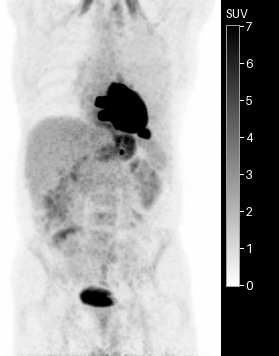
FDG PET of the trunk, maximum intensity projection, seen from the front, from the shoulders to the upper thighs; darker means more uptake.
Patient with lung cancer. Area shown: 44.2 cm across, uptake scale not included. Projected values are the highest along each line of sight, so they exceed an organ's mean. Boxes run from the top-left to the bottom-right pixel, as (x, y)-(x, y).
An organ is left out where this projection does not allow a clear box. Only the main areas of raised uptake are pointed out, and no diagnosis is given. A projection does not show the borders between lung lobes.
From top to bottom:
- Liver: (25, 115)-(133, 209); projected value about SUV 2.3
- Spleen: (129, 134)-(165, 182); projected value about SUV 2.2
- Left kidney: (125, 154)-(163, 215); peak SUV 4.6 in this picture
- Right kidney: (47, 170)-(83, 227); peak SUV 4.6 in this picture
- Urinary bladder: (78, 284)-(121, 314); peak above SUV 7, the top of the scale
An area of increased uptake lies in the chest, left of the midline, covering (92, 73)-(134, 129); peak above SUV 7, the top of the scale. Focal uptake in the lower chest or upper abdomen, left of the midline, at (136, 127)-(151, 139): peak above SUV 7, the top of the scale. A focus of increased uptake lies in the lower neck, right of the midline, at (80, 0)-(93, 14); peak SUV 4.6 in this picture. There is a focus of increased uptake in the lower neck, left of the midline (peak SUV 4.4 in this picture), at (124, 0)-(138, 15). Focal uptake over the left thyroid lobe, at (111, 2)-(122, 17): peak SUV 4.1 in this picture.
Further areas of uptake project over the abdomen or pelvis at (58, 227)-(75, 239), (46, 198)-(53, 204) and (119, 148)-(124, 155); brightest of these: peak above SUV 7, the top of the scale.